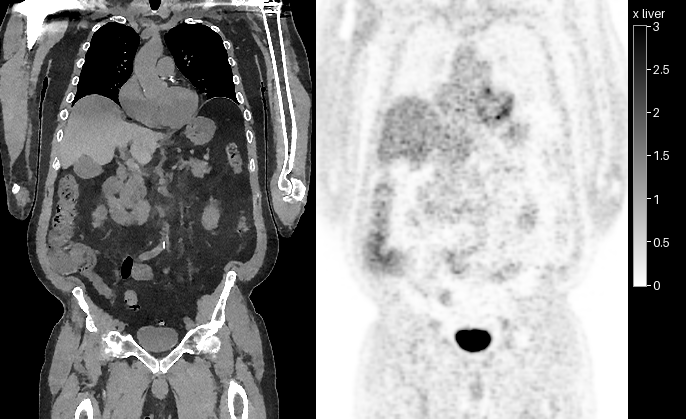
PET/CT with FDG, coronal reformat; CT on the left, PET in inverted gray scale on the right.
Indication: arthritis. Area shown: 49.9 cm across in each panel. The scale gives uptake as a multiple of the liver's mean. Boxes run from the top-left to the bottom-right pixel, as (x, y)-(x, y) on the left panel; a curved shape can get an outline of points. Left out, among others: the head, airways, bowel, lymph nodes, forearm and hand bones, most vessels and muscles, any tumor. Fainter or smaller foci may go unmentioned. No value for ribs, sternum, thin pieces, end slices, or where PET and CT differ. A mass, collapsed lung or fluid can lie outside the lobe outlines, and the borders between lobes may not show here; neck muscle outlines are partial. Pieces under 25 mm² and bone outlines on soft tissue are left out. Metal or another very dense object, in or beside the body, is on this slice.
The plane lies in the middle of the trunk.
On this slice:
Urinary bladder: (136, 325)-(177, 350); peak over 3 x liver, where the scale ends
Gallbladder: (74, 154)-(101, 177); mean uptake 0.3 times the liver's
Left kidney: (201, 196)-(220, 229)
Right kidney: (91, 205)-(106, 227)
Liver: (60, 94)-(164, 168); here 1.0 times the whole liver's mean
Left lower lobe: (213, 86)-(237, 102)
Right middle lobe: (73, 71)-(127, 103); mean uptake 0.1 times the liver's
Left upper lobe: (165, 23)-(233, 97); mean uptake 0.1 times the liver's
Right upper lobe: (80, 21)-(137, 75); mean uptake 0.2 times the liver's
Pancreas: (119, 171)-(145, 207) and (189, 153)-(210, 175); mean uptake 0.5 times the liver's
Stomach: (184, 115)-(215, 144); mean uptake 0.7 times the liver's
Left thyroid lobe: (157, 0)-(167, 17); mean uptake 0.4 times the liver's
Right thyroid lobe: (141, 0)-(151, 14)
Myocardium: outline (171, 85) (187, 86) (198, 95) (196, 112) (184, 124) (164, 124) (157, 115) (155, 103) (161, 106) (167, 117) (172, 120) (180, 120) (190, 113) (193, 103) (192, 96) (184, 90) (169, 90) (168, 88); mean uptake 1.0 times the liver's
Right atrium: (118, 76)-(154, 123); mean uptake 0.8 times the liver's
Left ventricle: (155, 88)-(192, 119); mean uptake 1.1 times the liver's
Right ventricle: (146, 108)-(159, 125)
Aorta: (133, 36)-(163, 95) and (159, 224)-(165, 244); mean uptake 0.7 times the liver's
Left external iliac artery: (185, 311)-(192, 319)
Right common iliac artery: (139, 246)-(161, 259); mean uptake 0.7 times the liver's
Right external iliac artery: (115, 319)-(118, 323)
Left external iliac or femoral vein: (186, 320)-(192, 329)
Right external iliac or femoral vein: (117, 321)-(123, 330)
Portal and splenic vein: (124, 159)-(139, 170) and (118, 144)-(125, 155) and (180, 160)-(188, 168); mean uptake 0.6 times the liver's
Pulmonary artery: (157, 56)-(172, 77); mean uptake 0.8 times the liver's
Left gluteus medius: (235, 295)-(249, 330); mean uptake 0.3 times the liver's
Left gluteus minimus: (226, 290)-(240, 340); mean uptake 0.4 times the liver's
Left iliopsoas: (195, 276)-(224, 323) and (218, 348)-(231, 379); mean uptake 0.3 times the liver's
Right iliopsoas: (87, 300)-(115, 334) and (83, 354)-(99, 379); mean uptake 0.3 times the liver's
Left ilium, acetabulum and pubic bone: outline (231, 269) (235, 271) (235, 279) (225, 298) (223, 323) (206, 336) (204, 347) (197, 353) (184, 350) (168, 366) (165, 373) (161, 372) (161, 359) (182, 342) (185, 334) (190, 329) (210, 320) (224, 290) (226, 275); mean uptake 0.4 times the liver's
Right hip bone: outline (109, 330) (116, 330) (122, 335) (128, 333) (140, 348) (157, 361) (158, 369) (156, 372) (152, 373) (152, 370) (134, 354) (128, 354) (125, 357) (118, 357) (112, 354) (105, 340) (101, 338) (106, 336); mean uptake 0.4 times the liver's
Right ilium: outline (75, 286) (78, 286) (81, 290) (82, 298) (97, 329) (95, 332) (86, 327) (85, 319) (87, 314) (80, 307) (79, 301) (72, 292); mean uptake 0.3 times the liver's
Left femur: (227, 378)-(248, 418) and (204, 334)-(221, 353); mean uptake 0.3 times the liver's
Right femur: (74, 396)-(92, 418) and (101, 344)-(111, 354); mean uptake 0.2 times the liver's
Left humerus: outline (255, 0) (280, 0) (279, 19) (282, 47) (284, 48) (285, 69) (296, 126) (293, 162) (286, 175) (291, 183) (289, 193) (285, 193) (284, 190) (278, 187) (278, 178) (285, 163) (285, 138) (283, 137) (283, 125) (280, 106) (278, 105) (278, 93) (268, 34) (266, 33) (262, 10); mean uptake 0.2 times the liver's
Right humerus: (23, 0)-(55, 42) and (13, 184)-(17, 190); mean uptake 0.1 times the liver's
Left scapula: (232, 0)-(254, 5)
Right ribs: (110, 16)-(125, 23) and (92, 24)-(98, 30) and (82, 41)-(89, 49) and (77, 59)-(83, 67) and (72, 76)-(78, 84) and (66, 93)-(73, 102) and (60, 110)-(67, 119) and (57, 130)-(62, 140) and (52, 158)-(58, 169)
Left ribs: (185, 19)-(201, 23) and (211, 26)-(217, 30) and (223, 41)-(229, 48) and (228, 58)-(234, 64) and (232, 76)-(238, 83) and (236, 93)-(243, 103) and (244, 110)-(249, 120) and (247, 130)-(251, 143) and (250, 159)-(253, 170)